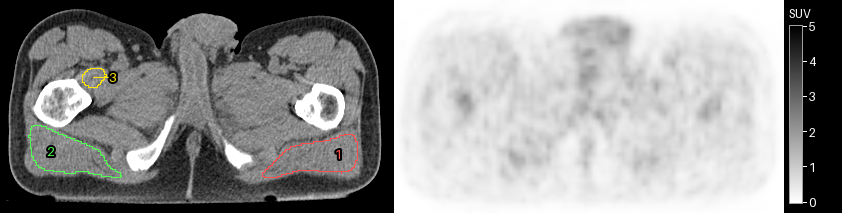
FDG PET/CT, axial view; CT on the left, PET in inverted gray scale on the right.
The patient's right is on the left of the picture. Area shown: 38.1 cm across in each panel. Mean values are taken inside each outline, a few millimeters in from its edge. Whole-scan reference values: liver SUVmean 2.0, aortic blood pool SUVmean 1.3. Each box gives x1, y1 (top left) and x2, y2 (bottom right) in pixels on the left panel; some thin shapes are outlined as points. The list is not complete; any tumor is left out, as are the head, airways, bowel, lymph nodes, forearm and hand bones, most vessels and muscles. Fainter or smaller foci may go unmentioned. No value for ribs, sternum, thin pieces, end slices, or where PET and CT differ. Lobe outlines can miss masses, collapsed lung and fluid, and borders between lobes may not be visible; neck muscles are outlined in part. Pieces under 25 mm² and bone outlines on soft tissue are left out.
Pelvic level.
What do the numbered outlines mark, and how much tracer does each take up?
1: left gluteus maximus, mean SUV 0.5
2: right gluteus maximus, mean SUV 0.5
3: right iliopsoas muscle, mean SUV 0.9
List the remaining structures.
Left ischium: x1=225 y1=143 x2=250 y2=169
Right ischiopubic ramus and ischium: outline 170,117 172,122 155,161 147,169 131,169 127,154 149,147; mean SUV 1.0
Left femur: x1=295 y1=83 x2=344 y2=130; mean SUV 1.0
Right femur: x1=33 y1=79 x2=91 y2=127; mean SUV 0.9